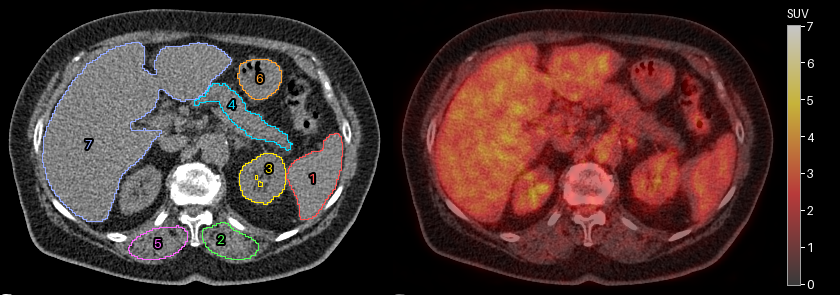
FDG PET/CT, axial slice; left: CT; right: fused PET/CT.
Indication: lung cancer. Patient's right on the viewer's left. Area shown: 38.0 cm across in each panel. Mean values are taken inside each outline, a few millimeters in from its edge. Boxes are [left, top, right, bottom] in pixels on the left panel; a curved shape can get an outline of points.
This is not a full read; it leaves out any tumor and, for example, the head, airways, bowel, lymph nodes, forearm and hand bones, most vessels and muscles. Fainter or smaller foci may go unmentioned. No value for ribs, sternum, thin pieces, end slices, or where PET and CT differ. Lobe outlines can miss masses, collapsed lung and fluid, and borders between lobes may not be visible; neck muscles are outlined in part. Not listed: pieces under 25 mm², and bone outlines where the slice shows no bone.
The slice passes through the abdomen.
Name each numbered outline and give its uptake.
1: spleen, mean SUV 2.5
2: left paraspinal muscles, mean SUV 1.0
3: left kidney, mean SUV 2.7
4: pancreas, mean SUV 1.9
5: right paraspinal muscles, mean SUV 1.0
6: stomach with its contents, mean SUV 1.9
7: liver, mean SUV 3.1
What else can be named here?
Left adrenal: [232, 136, 248, 149]
Right kidney: [119, 165, 161, 213]; mean SUV 3.1
Aorta: [200, 133, 227, 161]; mean SUV 2.9
IVC: [159, 134, 187, 152]; mean SUV 2.0
Portal or splenic vein: [151, 116, 170, 127] and [212, 108, 228, 124] and [236, 128, 242, 133]
Vertebrae (parts of two levels): [176, 163, 216, 200] and [171, 186, 204, 204] and [206, 211, 211, 223] and [182, 214, 208, 246]; mean SUV 1.7
Right ribs: [34, 117, 42, 150] and [52, 199, 73, 218] and [154, 212, 167, 224] and [106, 234, 125, 241]
Left ribs: [343, 120, 350, 141] and [326, 185, 342, 207] and [228, 218, 244, 229] and [276, 230, 298, 239]